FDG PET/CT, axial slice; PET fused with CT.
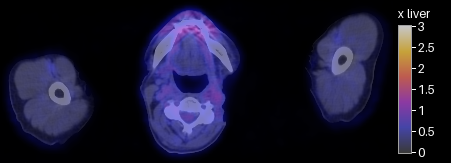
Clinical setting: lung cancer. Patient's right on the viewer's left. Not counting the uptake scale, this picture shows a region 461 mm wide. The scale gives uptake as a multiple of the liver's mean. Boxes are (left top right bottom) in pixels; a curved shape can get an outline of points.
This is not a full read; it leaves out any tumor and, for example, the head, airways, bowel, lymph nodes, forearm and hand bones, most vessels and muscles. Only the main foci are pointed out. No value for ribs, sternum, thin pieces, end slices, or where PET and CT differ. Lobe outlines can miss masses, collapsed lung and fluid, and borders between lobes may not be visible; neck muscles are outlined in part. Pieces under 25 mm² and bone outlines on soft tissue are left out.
Level of the middle cervical spine.
Left humerus, (332 46 352 73), mean uptake 0.2 times the liver's. Right humerus, (49 82 69 104), mean uptake 0.2 times the liver's. The cervical vertebrae (parts of two levels) are at (178 97 213 123) and (168 100 176 105) and (167 107 177 115) and (165 109 191 133) and (195 112 205 124), mean uptake 0.4 times the liver's.